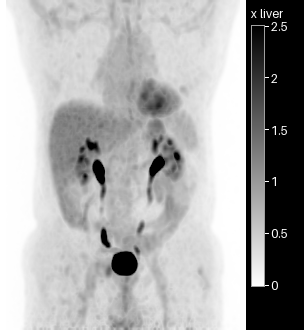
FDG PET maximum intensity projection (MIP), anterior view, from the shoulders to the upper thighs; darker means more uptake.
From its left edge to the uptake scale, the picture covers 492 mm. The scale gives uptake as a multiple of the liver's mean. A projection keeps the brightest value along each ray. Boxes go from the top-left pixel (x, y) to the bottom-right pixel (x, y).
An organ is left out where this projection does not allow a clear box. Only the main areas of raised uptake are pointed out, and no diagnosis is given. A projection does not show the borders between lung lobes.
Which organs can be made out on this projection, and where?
Heart, (99, 74) to (180, 120), up to 2.2 x liver. Liver (47, 103) to (144, 188): around 1.1 on the scale as projected. Spleen, (153, 105) to (196, 160), around 0.7 on the scale as projected. Left kidney (145, 132) to (184, 185): peak above the display maximum of 2.5 x liver. Right kidney (68, 129) to (103, 188): peak above the display maximum of 2.5 x liver. Bladder (109, 249) to (137, 275): peak above the display maximum of 2.5 x liver.
Further increased uptake at (100, 229) to (109, 248) (peak above the display maximum of 2.5 x liver) lies outside the named organs, though on this projection it may overlap them.